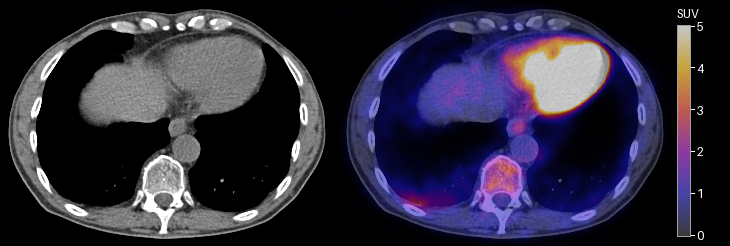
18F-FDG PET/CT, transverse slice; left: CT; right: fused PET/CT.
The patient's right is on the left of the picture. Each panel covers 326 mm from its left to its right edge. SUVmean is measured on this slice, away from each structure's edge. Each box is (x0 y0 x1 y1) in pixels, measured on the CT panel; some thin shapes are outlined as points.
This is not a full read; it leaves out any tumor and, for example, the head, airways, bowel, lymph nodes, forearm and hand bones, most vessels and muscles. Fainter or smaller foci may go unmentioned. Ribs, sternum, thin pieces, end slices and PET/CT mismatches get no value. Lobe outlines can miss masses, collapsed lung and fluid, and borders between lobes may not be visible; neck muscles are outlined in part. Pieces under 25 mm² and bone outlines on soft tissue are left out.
Level of the lung bases and upper abdomen.
Liver (88 63 164 118): mean SUV 1.2. Lower lobe of the left lung, (189 88 299 212), mean SUV 0.3. Lower lobe of the right lung, (37 74 168 205), mean SUV 0.5. The middle lobe of the right lung is at (46 31 133 84), mean SUV 0.4. Upper lobe of the left lung: (260 45 296 92). Heart muscle, (200 45 265 113), above the display maximum of SUV 5. The left ventricle is at (223 51 259 95), above the display maximum of SUV 5. The right ventricle is at (166 37 244 88), mean SUV 4.7. The aorta is at (172 134 200 162), mean SUV 1.1. IVC, (128 102 164 122), mean SUV 0.6. Left paraspinal muscles (171 213 224 230): mean SUV 0.7. The right paraspinal muscles are at (109 211 159 229), mean SUV 0.9. Vertebrae (parts of two levels) (143 156 184 207) and (146 208 174 232): mean SUV 2.4. The right ribs are at (41 54 60 79) and (32 99 40 118) and (31 131 36 152) and (37 169 51 193) and (135 191 143 204) and (66 205 87 215). Left ribs at (285 59 302 85) and (300 105 307 124) and (292 142 299 161) and (275 177 290 198) and (183 192 191 203) and (234 211 256 219).